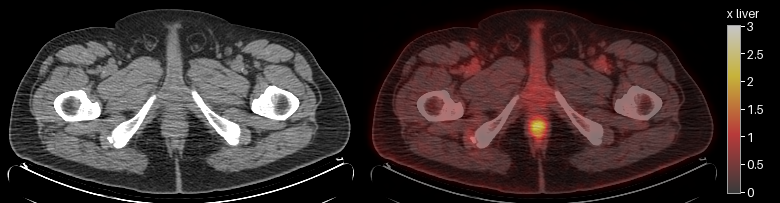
[18F]FDG PET/CT, transverse slice; left: CT; right: fused PET/CT.
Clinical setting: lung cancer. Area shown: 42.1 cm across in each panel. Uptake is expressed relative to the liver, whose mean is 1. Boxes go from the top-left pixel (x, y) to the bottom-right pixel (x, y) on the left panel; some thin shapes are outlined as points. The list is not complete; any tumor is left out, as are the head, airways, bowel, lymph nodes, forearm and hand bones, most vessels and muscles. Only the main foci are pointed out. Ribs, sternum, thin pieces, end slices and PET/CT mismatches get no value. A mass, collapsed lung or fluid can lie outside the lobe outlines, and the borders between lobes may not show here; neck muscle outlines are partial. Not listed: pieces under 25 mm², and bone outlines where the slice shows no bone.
Pelvic level.
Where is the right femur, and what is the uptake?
At (54, 90) to (99, 121); about 0.4 x liver.
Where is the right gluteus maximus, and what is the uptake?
At (44, 131) to (146, 171); about 0.3 x liver.
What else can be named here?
Left gluteus maximus: (209, 125) to (311, 171); about 0.2 x liver
Left femur: (252, 85) to (299, 120); about 0.3 x liver
Right ischiopubic ramus and ischium: outline (154, 95) (155, 98) (136, 130) (121, 147) (115, 147) (109, 140) (114, 129) (133, 118); about 0.3 x liver
Left iliopsoas muscle: (258, 80) to (264, 88)
Left ischiopubic ramus and ischium: outline (192, 90) (212, 112) (237, 125) (239, 133) (235, 144) (230, 144) (209, 122) (193, 100); about 0.4 x liver
There is also increased uptake at (170, 122) to (179, 130) (up to 2.4 x liver), outside the named organs.